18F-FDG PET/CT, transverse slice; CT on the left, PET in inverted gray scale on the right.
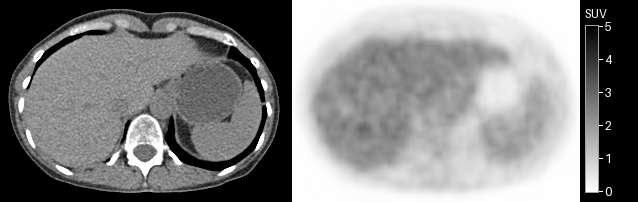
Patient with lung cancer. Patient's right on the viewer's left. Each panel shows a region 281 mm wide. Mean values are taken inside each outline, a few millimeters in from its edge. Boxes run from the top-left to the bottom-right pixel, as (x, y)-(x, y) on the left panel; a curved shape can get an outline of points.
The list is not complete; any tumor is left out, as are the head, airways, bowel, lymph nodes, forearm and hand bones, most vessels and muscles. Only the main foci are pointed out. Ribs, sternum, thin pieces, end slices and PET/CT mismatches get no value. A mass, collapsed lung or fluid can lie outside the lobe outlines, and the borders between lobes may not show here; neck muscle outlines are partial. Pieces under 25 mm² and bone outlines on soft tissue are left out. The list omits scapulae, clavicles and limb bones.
Level of the lung bases and upper abdomen.
Liver (25, 34)-(201, 165): SUVmean 2.2. Left lower lobe at outline (264, 109) (266, 115) (254, 147) (221, 169) (185, 162) (171, 149) (165, 137) (172, 120) (173, 142) (183, 153) (200, 162) (224, 163) (250, 147) (261, 128) and (230, 49)-(263, 99). Right lower lobe at (37, 37)-(75, 65). The spleen is at (191, 83)-(261, 160), SUVmean 1.7. The stomach is at (167, 57)-(243, 123), SUVmean 0.9. The aorta is at (150, 95)-(172, 117), SUVmean 1.9. The left deep back muscles are at (150, 166)-(206, 188), SUVmean 0.8. Right deep back muscles, (91, 168)-(139, 187), SUVmean 0.9. Vertebra, (126, 116)-(162, 176), SUVmean 1.5. Right ribs: (34, 51)-(44, 60) and (23, 77)-(30, 86) and (19, 98)-(22, 111) and (27, 129)-(33, 147) and (107, 154)-(117, 165) and (56, 164)-(70, 173). Left ribs at (224, 34)-(235, 43) and (251, 58)-(258, 66) and (261, 80)-(266, 88) and (267, 103)-(270, 114) and (256, 134)-(263, 150) and (169, 152)-(183, 164) and (219, 166)-(235, 174).